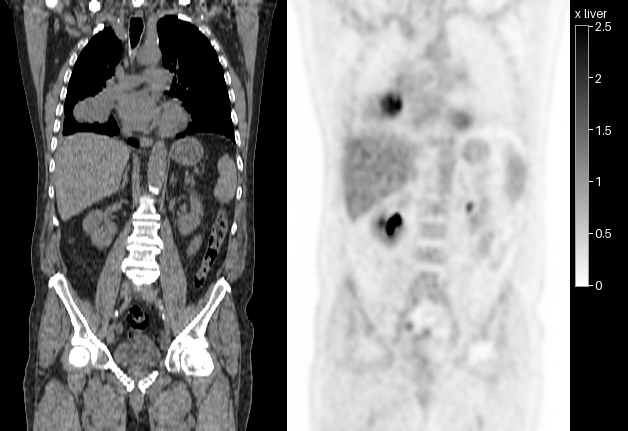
18F-FDG PET/CT, coronal slice; left: CT; right: PET, darker meaning more uptake.
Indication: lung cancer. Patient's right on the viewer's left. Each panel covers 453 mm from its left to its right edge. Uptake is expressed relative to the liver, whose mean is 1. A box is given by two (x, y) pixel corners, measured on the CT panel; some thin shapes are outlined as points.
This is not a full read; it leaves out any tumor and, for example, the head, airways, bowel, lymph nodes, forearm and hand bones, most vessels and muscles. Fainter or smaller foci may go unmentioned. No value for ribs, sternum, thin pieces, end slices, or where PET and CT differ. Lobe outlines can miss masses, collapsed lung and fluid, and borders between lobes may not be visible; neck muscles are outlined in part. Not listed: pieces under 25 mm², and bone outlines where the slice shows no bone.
The plane lies in the middle of the trunk.
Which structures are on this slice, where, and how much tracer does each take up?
Left adrenal: (169, 172)-(176, 183). The right adrenal is at (120, 169)-(128, 190). Bladder (114, 340)-(159, 364): up to 0.9 x liver. Left kidney: (177, 191)-(203, 236). Right kidney (83, 209)-(116, 246): about 1.4 x liver. Liver (55, 131)-(129, 221): mean uptake on this slice 1.0 times the whole liver's mean. The lower lobe of the left lung is at (177, 84)-(234, 140), about 0.2 x liver. The lower lobe of the right lung is at (63, 112)-(118, 136) and (129, 141)-(135, 146), about 0.5 x liver. Middle lobe of the right lung: (64, 91)-(91, 115). Upper lobe of the left lung, (157, 16)-(225, 108), about 0.2 x liver. Upper lobe of the right lung, (67, 28)-(121, 93), about 0.2 x liver. Pancreas at (190, 178)-(195, 183). Spleen (213, 153)-(236, 202): about 0.7 x liver. The stomach with its contents is at (171, 137)-(203, 165), about 0.7 x liver. Heart muscle (160, 103)-(187, 133): about 1.0 x liver. Left atrium (118, 91)-(160, 130): about 0.8 x liver. The right atrium is at (124, 128)-(127, 130). Aorta (147, 141)-(166, 190) and (139, 44)-(161, 61): about 0.8 x liver. Left iliac artery: outline (158, 297) (161, 300) (166, 318) (168, 319) (168, 333) (166, 333) (163, 324) (161, 309) (156, 302). Right iliac artery: (120, 297)-(130, 311) and (111, 312)-(117, 318). The left iliac vein is at (141, 287)-(155, 302). The left external iliac or femoral vein is at (161, 334)-(169, 349). Right iliac vein at (120, 281)-(129, 296). The right external iliac or femoral vein is at (106, 328)-(113, 343). The IVC is at (122, 128)-(131, 136). Portal or splenic vein at (185, 175)-(191, 183). Pulmonary artery, (115, 75)-(141, 90) and (143, 69)-(167, 83), about 0.7 x liver. The left gluteus medius is at (220, 294)-(237, 355), about 0.3 x liver. Right gluteus medius (38, 297)-(58, 355): about 0.4 x liver. The left gluteus minimus is at (207, 309)-(222, 358), about 0.5 x liver. Right gluteus minimus, (58, 297)-(69, 343), about 0.7 x liver. Left iliopsoas muscle (161, 225)-(212, 333) and (194, 381)-(205, 399): about 0.3 x liver. Right iliopsoas muscle outline (121, 231) (125, 231) (121, 277) (105, 333) (102, 339) (97, 339) (84, 315) (81, 314) (73, 302) (70, 296) (70, 287) (74, 290) (76, 296) (84, 300) (85, 303) (89, 303) (90, 306) (95, 305) (98, 284) (105, 268) (106, 259) (114, 240) (117, 239) and (69, 372)-(83, 393): about 0.4 x liver. Left iliac bone and acetabulum, outline (221, 278) (226, 281) (229, 289) (223, 294) (206, 322) (203, 334) (206, 346) (185, 352) (182, 358) (179, 359) (178, 371) (167, 371) (164, 362) (173, 340) (183, 333) (185, 328) (197, 318) (202, 309) (206, 308) (207, 303) (210, 302) (214, 287), about 0.4 x liver. Left pubis, (139, 372)-(157, 393), about 0.5 x liver. The right iliac bone, acetabulum and superior pubic ramus are at outline (58, 272) (59, 275) (63, 275) (69, 296) (86, 322) (88, 330) (108, 350) (116, 368) (123, 375) (127, 375) (130, 378) (133, 384) (132, 389) (127, 389) (125, 384) (110, 368) (95, 368) (89, 353) (73, 346) (72, 340) (75, 331) (68, 309) (59, 294) (56, 293) (55, 287) (48, 286) (50, 278) (53, 278), about 0.6 x liver. Left clavicle: (180, 0)-(189, 5). Right clavicle: (90, 3)-(99, 11). Left femur, (180, 347)-(212, 377), about 0.2 x liver. Right femur (69, 347)-(89, 368): about 0.3 x liver. Right humerus: (46, 0)-(56, 5). Vertebrae (parts of five levels), (133, 0)-(142, 5) and (135, 200)-(158, 221) and (128, 222)-(160, 243) and (127, 244)-(159, 268) and (127, 269)-(157, 283), about 0.7 x liver. Right ribs at (93, 25)-(102, 33) and (78, 41)-(86, 46) and (70, 53)-(76, 65) and (65, 72)-(70, 80) and (60, 87)-(65, 99) and (56, 106)-(61, 115) and (54, 122)-(58, 130) and (51, 137)-(55, 149) and (50, 159)-(53, 171) and (49, 187)-(52, 196) and (53, 215)-(57, 224). Left ribs: (178, 12)-(190, 21) and (199, 28)-(209, 33) and (212, 41)-(217, 49) and (219, 56)-(226, 68) and (224, 72)-(230, 83) and (229, 91)-(234, 102) and (231, 109)-(237, 124) and (235, 131)-(239, 146) and (238, 156)-(242, 168) and (237, 187)-(240, 199).
On PET there is increased uptake at (93, 222)-(96, 224) and (99, 212)-(113, 236), in or next to the right kidney (brightest of these: peak above the display maximum of 2.5 x liver).
A focus of increased uptake lies in the chest, right of the midline, at (93, 94)-(115, 115); peak above the display maximum of 2.5 x liver.